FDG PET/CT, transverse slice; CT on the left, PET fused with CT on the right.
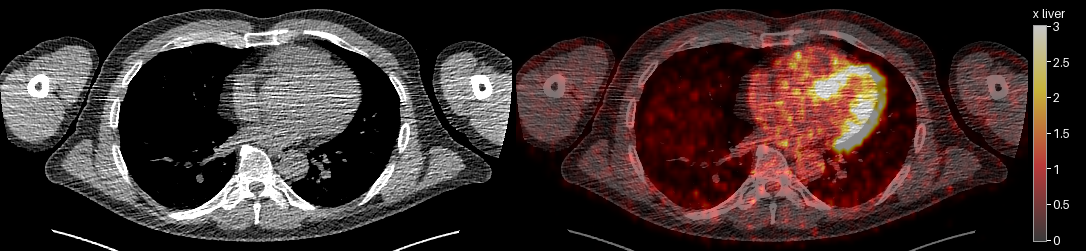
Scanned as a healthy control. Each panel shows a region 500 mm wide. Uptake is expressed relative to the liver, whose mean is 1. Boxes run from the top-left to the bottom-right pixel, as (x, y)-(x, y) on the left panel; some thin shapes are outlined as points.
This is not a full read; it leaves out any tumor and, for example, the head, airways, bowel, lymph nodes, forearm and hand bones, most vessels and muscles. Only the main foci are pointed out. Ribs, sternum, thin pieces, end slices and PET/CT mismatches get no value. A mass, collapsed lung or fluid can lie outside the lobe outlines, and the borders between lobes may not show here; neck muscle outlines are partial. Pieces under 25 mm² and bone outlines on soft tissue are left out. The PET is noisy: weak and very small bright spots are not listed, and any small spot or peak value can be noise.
Thoracic level.
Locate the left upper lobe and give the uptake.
At (316, 40)-(400, 158); mean uptake 0.7 times the liver's.
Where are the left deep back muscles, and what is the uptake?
At (261, 201)-(303, 227); mean uptake 0.3 times the liver's.
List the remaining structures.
Vertebrae (parts of two levels): outline (246, 144) (267, 155) (271, 165) (271, 187) (279, 192) (285, 205) (268, 194) (261, 194) (264, 183) (254, 179) (248, 183) (251, 196) (241, 197) (230, 208) (223, 207) (229, 195) (240, 187) (240, 152) and (254, 203)-(259, 222); mean uptake 0.8 times the liver's
Left atrium: (246, 112)-(310, 147); mean uptake 1.0 times the liver's
Right ribs: (123, 63)-(140, 85) and (111, 100)-(119, 127) and (114, 146)-(126, 179) and outline (235, 176) (238, 178) (236, 186) (219, 207) (192, 218) (178, 219) (171, 216) (203, 205)
Left humerus: (471, 75)-(492, 99); mean uptake 0.2 times the liver's
Right middle lobe: (120, 44)-(249, 132); mean uptake 0.3 times the liver's
Sternum: (244, 31)-(279, 46)
Right atrium: (231, 72)-(257, 119); mean uptake 0.9 times the liver's
Left ventricle: (288, 75)-(348, 128); mean uptake 1.4 times the liver's
Right lower lobe: (120, 113)-(235, 208); mean uptake 0.4 times the liver's
Right humerus: (27, 74)-(49, 97); mean uptake 0.2 times the liver's
Right deep back muscles: (215, 201)-(253, 225); mean uptake 0.3 times the liver's
Myocardium: outline (332, 64) (353, 72) (359, 83) (359, 102) (348, 122) (337, 133) (318, 137) (311, 129) (327, 126) (340, 116) (348, 102) (348, 83) (344, 77) (334, 74) (305, 96) (295, 93) (292, 88); above 3 times the liver's mean, the top of the scale
Left ribs: (339, 41)-(365, 54) and (389, 75)-(405, 100) and (398, 124)-(408, 151) and (360, 165)-(393, 204) and outline (277, 177) (313, 208) (301, 208) (291, 204) (284, 193) (276, 187) (275, 179)
Aorta: (279, 151)-(309, 181) and (258, 85)-(283, 113); mean uptake 1.0 times the liver's
Left lower lobe: (293, 142)-(387, 205); mean uptake 0.6 times the liver's
Right ventricle: (261, 48)-(333, 85); mean uptake 1.2 times the liver's